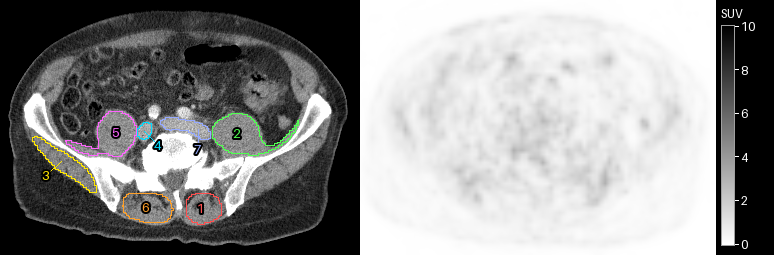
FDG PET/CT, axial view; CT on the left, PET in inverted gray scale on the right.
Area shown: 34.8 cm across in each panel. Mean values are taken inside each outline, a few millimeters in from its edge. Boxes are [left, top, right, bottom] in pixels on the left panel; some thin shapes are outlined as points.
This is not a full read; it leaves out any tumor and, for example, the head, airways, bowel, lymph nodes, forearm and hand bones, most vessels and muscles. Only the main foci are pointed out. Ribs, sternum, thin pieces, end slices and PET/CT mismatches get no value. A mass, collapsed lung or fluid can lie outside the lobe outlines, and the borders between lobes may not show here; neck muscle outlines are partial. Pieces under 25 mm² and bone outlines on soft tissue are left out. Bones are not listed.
Pelvic level.
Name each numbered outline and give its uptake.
1: left paraspinal muscles, mean SUV 0.6
2: left iliopsoas muscle, mean SUV 0.9
3: right gluteus medius, mean SUV 0.7
4: right common iliac vein
5: right iliopsoas muscle, mean SUV 0.9
6: right paraspinal muscles, mean SUV 0.6
7: left iliac vein, mean SUV 1.5
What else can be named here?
Left iliac artery: [177, 106, 194, 118]
Right iliac artery: [148, 105, 159, 119]
Left gluteus medius: outline 323,125 324,141 304,165 267,192 248,195 249,183 260,168 298,148; mean SUV 0.7